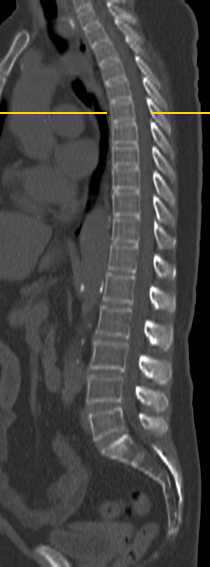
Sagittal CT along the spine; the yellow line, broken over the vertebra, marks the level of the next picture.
The line runs through the body of T6.
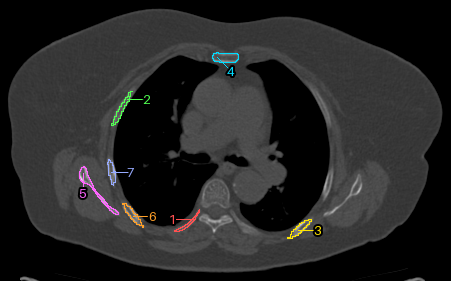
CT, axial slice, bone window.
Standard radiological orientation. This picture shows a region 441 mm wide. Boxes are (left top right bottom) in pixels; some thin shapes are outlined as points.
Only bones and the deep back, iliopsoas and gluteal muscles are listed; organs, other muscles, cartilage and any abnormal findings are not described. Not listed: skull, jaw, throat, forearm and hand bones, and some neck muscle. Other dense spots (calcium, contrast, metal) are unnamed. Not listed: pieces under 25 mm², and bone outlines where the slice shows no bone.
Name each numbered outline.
1: right rib 7
2: right rib 4
3: left rib 6
4: sternum
5: right scapula
6: right rib 6
7: right rib 5
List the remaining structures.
T6: (202 179 229 207) and (199 216 232 232)
Left rib 4: (312 89 331 125)
Left rib 5: (322 168 332 201)
Left rib 7: (232 213 258 234)
Left scapula: (324 176 362 215)
Left paraspinal muscles: (219 225 252 245)
Right paraspinal muscles: (182 223 209 241)